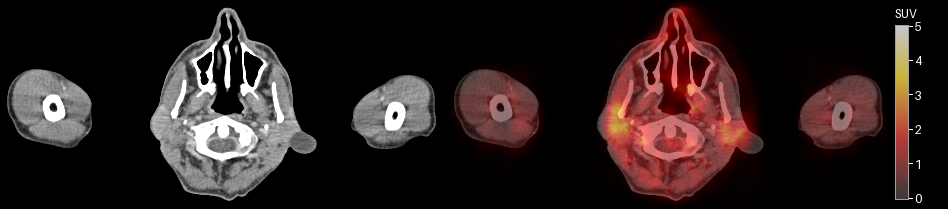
[18F]FDG PET/CT, transverse slice; left: CT; right: fused PET/CT.
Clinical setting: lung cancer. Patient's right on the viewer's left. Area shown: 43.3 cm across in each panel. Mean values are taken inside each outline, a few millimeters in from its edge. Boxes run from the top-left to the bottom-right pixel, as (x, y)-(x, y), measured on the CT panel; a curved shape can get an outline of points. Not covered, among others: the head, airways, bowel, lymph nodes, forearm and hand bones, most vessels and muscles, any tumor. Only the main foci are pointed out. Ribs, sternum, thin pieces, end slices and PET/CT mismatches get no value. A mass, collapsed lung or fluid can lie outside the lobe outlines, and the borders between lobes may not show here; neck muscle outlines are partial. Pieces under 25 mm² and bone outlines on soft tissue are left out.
Level of the upper cervical spine.
| Structure | Location | Uptake |
|---|---|---|
| left humerus | (385, 102)-(404, 130) | SUVmean about 0.5 |
| right humerus | (43, 95)-(64, 121) | SUVmean about 0.5 |
| cervical vertebrae (parts of two levels) | outline (220, 117) (252, 129) (256, 141) (242, 144) (240, 132) (233, 125) (222, 122) (213, 128) (204, 145) (209, 151) (219, 154) (235, 152) (235, 155) (219, 159) (197, 150) (194, 126) and (219, 125)-(227, 136) | - |
Focal uptake at the level of the upper neck, far right of the midline, at (162, 105)-(181, 133): peak SUV 3.3 in this picture.